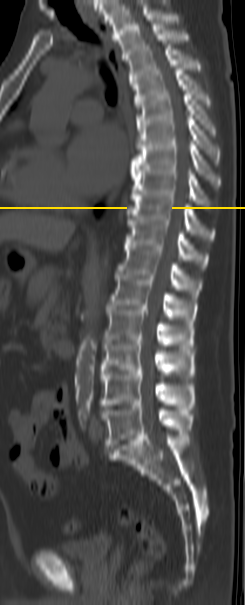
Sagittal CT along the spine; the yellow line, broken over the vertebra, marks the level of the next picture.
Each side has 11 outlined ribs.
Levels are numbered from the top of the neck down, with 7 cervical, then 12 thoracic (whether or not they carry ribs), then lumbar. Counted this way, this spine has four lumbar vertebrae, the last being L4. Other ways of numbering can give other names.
The line crosses the T9 vertebral body.
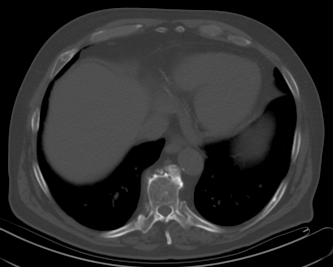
CT, axial slice, bone window.
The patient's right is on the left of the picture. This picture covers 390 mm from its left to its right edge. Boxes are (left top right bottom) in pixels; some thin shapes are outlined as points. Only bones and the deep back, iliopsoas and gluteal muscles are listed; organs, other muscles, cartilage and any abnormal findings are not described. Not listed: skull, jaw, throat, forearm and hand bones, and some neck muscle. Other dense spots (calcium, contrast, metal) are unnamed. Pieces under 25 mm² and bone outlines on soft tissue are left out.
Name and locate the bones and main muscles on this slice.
Part of T8 at (165 231 170 243). The T9 vertebra is at (139 172 189 232). Left 6th rib at (283 69 299 98). Left 7th rib at (292 131 299 160). The left 8th rib is at outline 283,183 285,187 275,204 263,217 247,227 260,217. The left 9th rib is at outline 182,201 195,215 219,231 210,231 192,224 183,212. Right 6th rib at (50 55 67 77). The right 7th rib is at (32 109 38 132). The right 8th rib is at (33 163 48 196). The right 9th rib is at outline 140,214 144,216 139,221 136,229 120,235 103,236 135,221. The left deep back muscles are at (170 225 208 244). Right deep back muscles at (127 226 162 244).